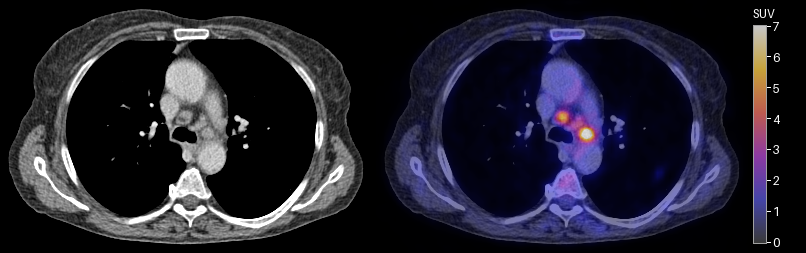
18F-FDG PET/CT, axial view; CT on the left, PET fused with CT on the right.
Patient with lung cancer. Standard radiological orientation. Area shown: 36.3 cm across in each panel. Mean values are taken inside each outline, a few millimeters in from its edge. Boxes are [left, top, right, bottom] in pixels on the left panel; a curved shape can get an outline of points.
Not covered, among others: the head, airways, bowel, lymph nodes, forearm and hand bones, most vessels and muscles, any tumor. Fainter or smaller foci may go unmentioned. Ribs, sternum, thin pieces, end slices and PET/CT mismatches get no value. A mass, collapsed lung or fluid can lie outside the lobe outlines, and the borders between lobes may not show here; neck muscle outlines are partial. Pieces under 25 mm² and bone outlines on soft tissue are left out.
Chest.
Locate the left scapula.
Outline 339,166 342,167 342,173 335,181 328,183 310,203 293,209 296,204 307,202.
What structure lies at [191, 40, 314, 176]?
Upper lobe of the left lung, mean SUV 0.2.
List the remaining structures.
Lower lobe of the left lung: [208, 163, 301, 218]; mean SUV 0.3
Right paraspinal muscles: [155, 214, 185, 231]; mean SUV 0.9
Upper lobe of the right lung: [66, 42, 182, 201]; mean SUV 0.3
Left paraspinal muscles: [195, 215, 224, 233]; mean SUV 1.1
Left ribs: [294, 66, 314, 91] and [315, 122, 322, 148] and outline 302,183 305,183 304,187 296,199 278,218 259,227 229,222 209,207 232,218 257,219 279,208
Aorta: [166, 60, 205, 101] and [198, 142, 225, 173]; mean SUV 1.4
Vertebra: [173, 168, 206, 198] and [173, 205, 206, 225]; mean SUV 2.0
Right ribs: [68, 60, 93, 101] and [61, 148, 77, 185] and [129, 186, 174, 222]
Lower lobe of the right lung: outline 182,162 184,168 168,185 164,198 141,213 118,213 100,202 150,191 176,172
Right scapula: outline 36,157 40,157 44,161 45,172 55,187 87,208 76,205 57,192 50,182 36,170 34,165
Pulmonary artery: [206, 95, 221, 124]
Sternum: [174, 29, 208, 39]
Focal uptake in the chest, near the midline, next to the aorta, at [179, 110, 218, 141]: peak above the display maximum of SUV 7.